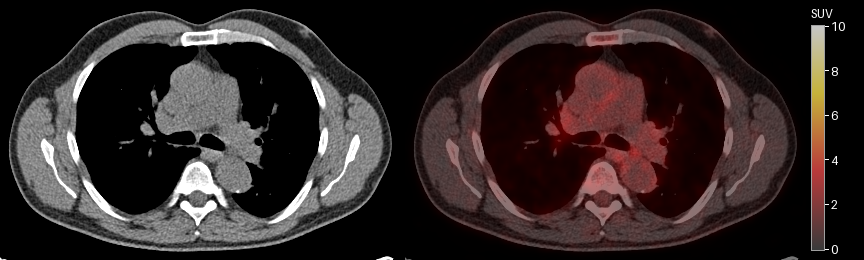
PET/CT with FDG, axial slice; CT on the left, PET fused with CT on the right.
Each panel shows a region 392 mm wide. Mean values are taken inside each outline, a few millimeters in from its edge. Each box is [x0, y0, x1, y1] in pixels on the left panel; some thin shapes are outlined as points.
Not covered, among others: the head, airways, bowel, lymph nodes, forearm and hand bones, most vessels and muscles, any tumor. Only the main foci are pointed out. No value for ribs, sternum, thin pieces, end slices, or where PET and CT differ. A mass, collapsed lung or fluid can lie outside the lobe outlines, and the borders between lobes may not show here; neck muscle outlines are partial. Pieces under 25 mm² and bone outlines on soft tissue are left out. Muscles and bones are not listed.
Thoracic level.
Outlined structures:
- Lower lobe of the left lung: [232, 165, 299, 216]; mean SUV 0.7
- Lower lobe of the right lung: outline 183,148 196,148 199,152 182,165 173,189 159,204 137,213 125,212 111,204 139,190 171,165; mean SUV 0.8
- Upper lobe of the left lung: [208, 43, 319, 185]; mean SUV 0.6
- Upper lobe of the right lung: [77, 45, 196, 202]; mean SUV 0.6
- Aorta: [171, 63, 208, 101] and [215, 157, 251, 192]; mean SUV 1.6
- Pulmonary artery: outline 220,74 227,74 236,82 234,119 256,145 257,153 253,158 243,158 234,152 221,136 216,122 171,130 161,127 169,120 187,116 204,102; mean SUV 1.6
There is a focus of increased uptake in the chest, near the midline, next to the aorta (SUV up to 3.1 here), at [210, 153, 216, 160]. A focus of increased uptake lies in the chest, right of the midline, next to the pulmonary artery, at [154, 114, 164, 132]; SUV up to 2.8 here.